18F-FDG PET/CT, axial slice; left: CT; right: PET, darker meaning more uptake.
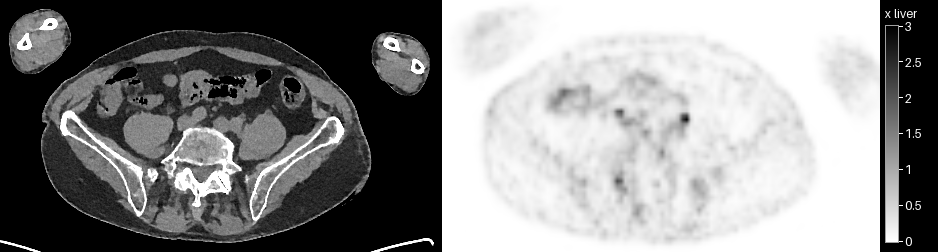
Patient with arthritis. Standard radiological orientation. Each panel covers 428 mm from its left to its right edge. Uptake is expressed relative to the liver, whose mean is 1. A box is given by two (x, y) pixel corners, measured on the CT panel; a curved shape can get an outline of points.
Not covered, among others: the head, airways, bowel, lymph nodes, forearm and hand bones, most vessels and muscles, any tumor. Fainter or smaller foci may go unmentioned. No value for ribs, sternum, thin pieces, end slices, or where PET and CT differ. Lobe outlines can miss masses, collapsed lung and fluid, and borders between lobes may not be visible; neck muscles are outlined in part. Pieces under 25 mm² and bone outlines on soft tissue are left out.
Pelvis.
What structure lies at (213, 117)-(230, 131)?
Left iliac vein.
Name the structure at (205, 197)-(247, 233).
Left deep back muscles, mean uptake 0.3 times the liver's.
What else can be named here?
Left ilium: outline (329, 116) (342, 120) (345, 128) (342, 136) (298, 159) (278, 176) (268, 191) (261, 216) (256, 222) (252, 221) (249, 197) (260, 171) (302, 147); mean uptake 0.5 times the liver's
Left iliacus: outline (313, 126) (317, 126) (314, 133) (301, 144) (275, 162) (264, 164) (268, 158) (280, 152) (298, 135) (304, 134)
Right deep back muscles: (148, 186)-(192, 230); mean uptake 0.3 times the liver's
Right gluteus medius: outline (68, 140) (78, 141) (100, 155) (120, 177) (124, 193) (117, 193) (103, 177) (87, 167) (68, 147); mean uptake 0.2 times the liver's
Vertebra: (163, 130)-(239, 172) and (182, 174)-(225, 204); mean uptake 0.6 times the liver's
Left gluteus medius: outline (322, 148) (330, 148) (329, 157) (323, 164) (281, 199) (271, 201) (271, 191) (276, 183) (296, 163); mean uptake 0.2 times the liver's
Right psoas: (125, 114)-(170, 153); mean uptake 0.2 times the liver's
Left psoas: (239, 114)-(281, 156); mean uptake 0.2 times the liver's
Right iliac vein: (178, 115)-(193, 130)
Right iliac artery: (193, 106)-(206, 120)
Right ilium: outline (65, 110) (72, 110) (82, 126) (106, 147) (141, 168) (141, 182) (147, 199) (141, 216) (137, 216) (129, 204) (125, 183) (116, 168) (92, 147) (60, 132) (57, 123); mean uptake 0.4 times the liver's
Right iliacus: (96, 134)-(126, 154)
Sacrum: (146, 166)-(159, 182) and (245, 174)-(251, 182)
Left iliac artery: (230, 115)-(243, 131)
Right gluteus maximus: (119, 202)-(126, 207)
A focus of increased uptake lies at the edge of the left iliac artery, at (240, 115)-(246, 121); peak uptake 2.9 times the liver's mean.